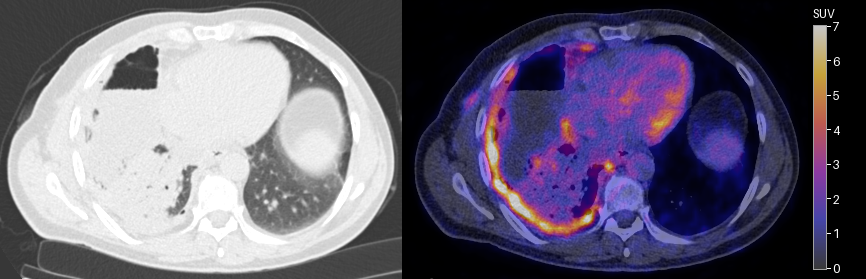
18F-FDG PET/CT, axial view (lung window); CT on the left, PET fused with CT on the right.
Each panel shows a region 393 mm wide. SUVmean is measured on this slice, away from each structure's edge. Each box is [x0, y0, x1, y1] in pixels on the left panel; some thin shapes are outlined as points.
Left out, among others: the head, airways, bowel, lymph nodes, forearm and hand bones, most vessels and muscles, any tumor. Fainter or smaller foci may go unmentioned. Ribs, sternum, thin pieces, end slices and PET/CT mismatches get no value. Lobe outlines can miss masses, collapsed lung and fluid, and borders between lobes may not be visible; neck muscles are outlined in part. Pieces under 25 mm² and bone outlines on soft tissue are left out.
Level of the lung bases and upper abdomen.
On this slice:
Liver: [283, 131, 336, 163]
Left lower lobe: [244, 91, 352, 235]
Right lower lobe: [163, 165, 195, 219] and [150, 145, 167, 156] and [92, 176, 106, 189] and [110, 212, 122, 220] and [162, 184, 168, 189]
Right middle lobe: [105, 45, 158, 90] and [84, 126, 92, 142] and [92, 109, 98, 121] and [121, 157, 127, 168]
Left upper lobe: outline 264,36 280,37 303,48 331,71 341,90 332,93 323,88 312,88 288,99 291,79 288,60 272,42 250,39; SUVmean 0.3
Myocardium: outline 255,48 274,49 283,57 287,66 287,85 274,119 260,135 244,139 236,133 261,121 278,88 281,68 272,56 259,55 251,59 229,96 212,113 208,112 207,105 230,69; SUVmean 3.1
Left atrium: [187, 117, 234, 147]; SUVmean 1.6
Right atrium: [156, 86, 206, 135]; SUVmean 1.8
Left ventricle: [213, 56, 280, 133]; SUVmean 2.6
Right ventricle: [176, 46, 254, 105]; SUVmean 1.7
Aorta: [221, 153, 249, 179]; SUVmean 1.6
Left deep back muscles: [224, 234, 266, 258]; SUVmean 0.7
Right deep back muscles: [165, 234, 214, 255]; SUVmean 0.6
Left scapula: [350, 183, 363, 199]
Right scapula: outline 49,174 56,177 67,201 82,211 86,218 81,217 47,188 46,178; SUVmean 0.9
Sternum: [193, 27, 225, 40]
Vertebrae (parts of three levels): [198, 177, 237, 215] and [202, 219, 209, 224] and [227, 219, 235, 225] and [199, 223, 235, 239] and [218, 248, 223, 255]
Right ribs: [85, 57, 110, 89] and [70, 108, 79, 138] and [74, 152, 84, 184] and outline 96,204 125,234 138,241 126,241 113,232 100,217 95,208 and [181, 208, 201, 232]
Left ribs: [290, 34, 306, 47] and [332, 64, 345, 86] and [352, 113, 358, 142] and [325, 177, 351, 222] and outline 237,208 241,208 242,218 254,230 264,236 278,239 280,242 260,241 248,236 236,215
Increased uptake in the lower chest or upper abdomen, right of the midline covers [78, 104, 192, 234] (peak above SUV 7, the top of the scale). A focus of increased uptake lies in the chest, right of the midline, next to the right lower lobe, at [195, 162, 207, 171]; peak SUV 6.9 in this picture. There is a focus of increased uptake in the chest, right of the midline, next to a right rib and the right middle lobe (peak SUV 4.9 in this picture), at [97, 67, 109, 89]. A focus of increased uptake lies in the lower chest or upper abdomen, right of the midline, at [176, 45, 183, 50]; peak SUV 4.6 in this picture. A focus of increased uptake lies in the chest, right of the midline, next to the right middle lobe, at [127, 157, 135, 168]; peak SUV 4.6 in this picture. Focal uptake in the chest, right of the midline, next to the right lower lobe, at [158, 137, 167, 143]: peak SUV 4.0 in this picture.